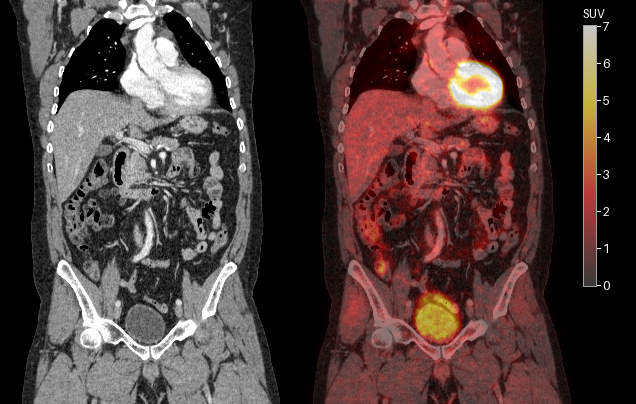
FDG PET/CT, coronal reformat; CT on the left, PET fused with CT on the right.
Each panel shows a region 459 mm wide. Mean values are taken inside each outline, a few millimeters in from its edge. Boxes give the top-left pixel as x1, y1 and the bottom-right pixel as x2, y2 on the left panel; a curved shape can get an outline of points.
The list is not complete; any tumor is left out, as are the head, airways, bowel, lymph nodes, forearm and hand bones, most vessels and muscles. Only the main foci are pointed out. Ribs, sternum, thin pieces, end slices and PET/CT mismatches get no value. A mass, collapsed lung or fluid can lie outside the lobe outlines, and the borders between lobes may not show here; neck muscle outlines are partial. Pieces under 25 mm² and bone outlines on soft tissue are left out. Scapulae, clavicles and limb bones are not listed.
The plane lies in the middle of the trunk.
The gallbladder is at x1=95 y1=146 x2=110 y2=156, SUVmean about 1.1, below the liver. Liver, x1=51 y1=89 x2=173 y2=201, SUVmean about 2.0. The right lower lobe is at x1=57 y1=90 x2=72 y2=107 and x1=106 y1=88 x2=113 y2=89. The right middle lobe is at x1=60 y1=61 x2=122 y2=91, SUVmean about 0.6, well below the liver. Left upper lobe outline 170,12 180,14 204,42 224,78 230,108 220,104 217,100 214,83 201,69 191,65 181,52 179,42 164,18 165,14: SUVmean about 0.8, below the liver. The right upper lobe is at x1=69 y1=19 x2=124 y2=61, SUVmean about 0.7, well below the liver. Pancreas, x1=125 y1=149 x2=145 y2=183 and x1=151 y1=137 x2=178 y2=150, SUVmean about 2.1, similar to the liver. Stomach, x1=179 y1=114 x2=206 y2=132, SUVmean about 2.3, above the liver. The myocardium is at outline 172,64 194,66 209,79 212,88 211,98 204,108 196,112 173,112 162,104 158,81 164,84 171,98 179,105 194,106 201,103 205,98 205,81 197,73 190,70 175,76 170,75 168,68, over SUV 7, where the scale ends. The right atrium is at x1=121 y1=62 x2=157 y2=105, SUVmean about 1.7, similar to the liver. The left ventricle is at x1=158 y1=70 x2=205 y2=106, SUVmean about 5.9, well above the liver. The aorta is at x1=134 y1=23 x2=164 y2=76 and x1=144 y1=210 x2=152 y2=234, SUVmean about 1.9, similar to the liver. Left iliac or femoral artery: x1=175 y1=298 x2=181 y2=304. The right iliac or femoral artery is at outline 149,235 152,243 150,244 147,254 136,261 132,261 134,256 144,245 146,236 and x1=115 y1=300 x2=120 y2=306, SUVmean about 2.2, similar to the liver. Left iliac or femoral vein: x1=174 y1=304 x2=182 y2=316. Right iliac or femoral vein at x1=113 y1=306 x2=121 y2=317. The inferior vena cava is at x1=133 y1=221 x2=141 y2=243 and x1=130 y1=99 x2=141 y2=108. Portal and splenic vein, outline 117,131 122,131 123,136 146,144 149,150 146,152 143,151 130,143 117,139 115,137 and x1=159 y1=151 x2=166 y2=158, SUVmean about 1.7, similar to the liver. Pulmonary artery, x1=156 y1=36 x2=176 y2=65, SUVmean about 1.9, similar to the liver. Left gluteus medius, x1=229 y1=280 x2=244 y2=314, SUVmean about 1.1. The right gluteus medius is at x1=48 y1=285 x2=65 y2=330, SUVmean about 1.6. The left gluteus minimus is at x1=219 y1=279 x2=233 y2=323, SUVmean about 1.2. Right gluteus minimus, x1=62 y1=281 x2=77 y2=323, SUVmean about 1.4. Left iliopsoas x1=182 y1=266 x2=220 y2=316 and x1=203 y1=334 x2=222 y2=364: SUVmean about 0.8. Right iliopsoas, x1=74 y1=263 x2=117 y2=317 and x1=74 y1=351 x2=89 y2=372, SUVmean about 0.8. Left hip bone outline 188,318 196,323 192,334 180,340 173,340 157,359 153,359 151,357 151,346 159,343 180,319 and outline 228,262 232,262 235,265 235,269 225,278 221,285 214,314 202,318 203,307 212,287 223,266: SUVmean about 1.4. Right hip bone, outline 62,259 70,266 97,314 110,319 137,345 148,348 148,357 146,359 141,359 122,340 115,344 106,342 100,332 89,325 83,325 82,310 78,296 70,283 57,273 57,264, SUVmean about 1.2. The sternum is at x1=122 y1=3 x2=152 y2=23. Right ribs at x1=104 y1=11 x2=108 y2=17 and x1=87 y1=25 x2=89 y2=33 and x1=68 y1=48 x2=73 y2=55 and x1=59 y1=66 x2=63 y2=75 and x1=54 y1=86 x2=58 y2=95 and x1=52 y1=103 x2=56 y2=112 and x1=48 y1=121 x2=52 y2=130 and x1=46 y1=143 x2=51 y2=151 and x1=48 y1=163 x2=51 y2=171. Left ribs at x1=167 y1=4 x2=172 y2=10 and x1=186 y1=17 x2=191 y2=25 and x1=205 y1=40 x2=211 y2=48 and x1=216 y1=56 x2=220 y2=65 and x1=225 y1=76 x2=230 y2=86 and x1=230 y1=98 x2=234 y2=107 and x1=237 y1=118 x2=242 y2=128 and x1=240 y1=142 x2=244 y2=151 and x1=239 y1=163 x2=244 y2=170.
There is increased uptake at x1=125 y1=295 x2=166 y2=338 (peak SUV 5.5 in this picture).